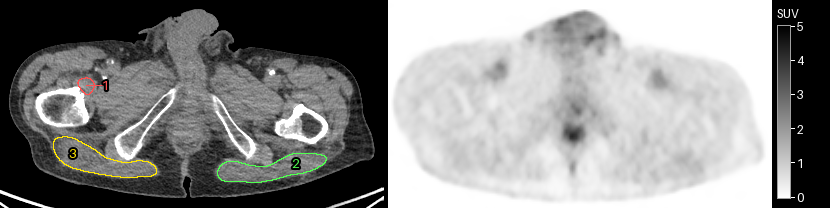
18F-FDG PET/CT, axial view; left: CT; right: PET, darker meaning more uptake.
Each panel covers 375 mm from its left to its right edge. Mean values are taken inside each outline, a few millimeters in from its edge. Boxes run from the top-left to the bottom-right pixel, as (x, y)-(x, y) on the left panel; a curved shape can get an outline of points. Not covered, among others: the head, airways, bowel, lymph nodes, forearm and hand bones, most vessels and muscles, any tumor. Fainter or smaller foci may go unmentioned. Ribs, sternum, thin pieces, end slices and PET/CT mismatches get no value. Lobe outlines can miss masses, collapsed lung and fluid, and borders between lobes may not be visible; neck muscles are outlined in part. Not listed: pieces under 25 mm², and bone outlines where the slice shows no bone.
Pelvic level.
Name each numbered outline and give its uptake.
1: right iliopsoas muscle
2: left gluteus maximus, mean SUV 1.0
3: right gluteus maximus, mean SUV 0.9
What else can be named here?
Left ischiopubic ramus and ischium: outline (211, 95) (220, 100) (238, 128) (253, 141) (255, 150) (250, 158) (231, 140) (211, 105); mean SUV 0.9
Right ischiopubic ramus and ischium: outline (173, 89) (172, 102) (149, 127) (137, 152) (129, 159) (122, 158) (115, 146) (116, 136) (140, 121); mean SUV 1.0
Left femur: (276, 104)-(327, 143); mean SUV 0.7
Right femur: (35, 87)-(88, 127); mean SUV 0.7